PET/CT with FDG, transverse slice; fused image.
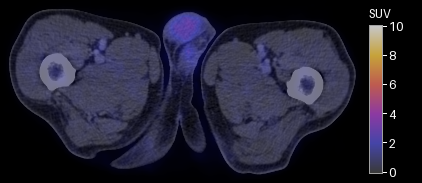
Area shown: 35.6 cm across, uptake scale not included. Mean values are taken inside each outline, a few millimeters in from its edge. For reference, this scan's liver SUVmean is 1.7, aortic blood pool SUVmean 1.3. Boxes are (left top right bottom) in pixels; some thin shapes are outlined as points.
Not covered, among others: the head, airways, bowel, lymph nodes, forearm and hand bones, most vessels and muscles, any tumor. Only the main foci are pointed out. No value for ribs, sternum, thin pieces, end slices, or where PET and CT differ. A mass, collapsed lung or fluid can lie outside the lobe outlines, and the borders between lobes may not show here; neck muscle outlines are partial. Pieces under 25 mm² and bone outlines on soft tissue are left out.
Level of the upper thighs, below the pelvic bones.
| Structure | Location | Uptake |
|---|---|---|
| left gluteus maximus | (239 114 304 159) | mean SUV 0.5 |
| right gluteus maximus | (67 111 106 140) | mean SUV 0.5 |
| left femur | (287 66 322 103) | mean SUV 0.7 |
| right femur | (39 53 74 89) | mean SUV 0.7 |